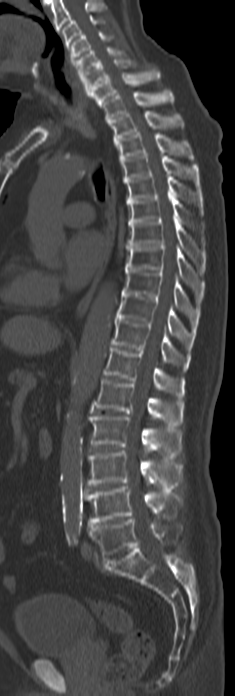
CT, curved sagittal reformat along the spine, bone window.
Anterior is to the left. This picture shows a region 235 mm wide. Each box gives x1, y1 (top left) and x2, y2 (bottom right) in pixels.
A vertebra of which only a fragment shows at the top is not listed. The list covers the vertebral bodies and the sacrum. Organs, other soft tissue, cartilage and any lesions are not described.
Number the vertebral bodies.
The C2 vertebra is at x1=50 y1=0 x2=69 y2=29 (only partly shown). C3: x1=63 y1=23 x2=78 y2=40. The C4 vertebra is at x1=69 y1=39 x2=89 y2=56. C5 at x1=76 y1=54 x2=97 y2=71. The C6 vertebra is at x1=82 y1=67 x2=104 y2=86. C7 at x1=90 y1=81 x2=113 y2=100. T1 at x1=103 y1=97 x2=124 y2=117. The T2 vertebra is at x1=111 y1=117 x2=134 y2=137. T3 at x1=120 y1=137 x2=141 y2=155. T4: x1=123 y1=156 x2=147 y2=176. T5 at x1=128 y1=177 x2=155 y2=199. T6: x1=131 y1=199 x2=160 y2=221. The T7 vertebra is at x1=132 y1=222 x2=163 y2=245. T8 at x1=129 y1=249 x2=163 y2=269. T9 at x1=126 y1=272 x2=161 y2=296. T10 at x1=118 y1=295 x2=157 y2=320. T11: x1=114 y1=320 x2=149 y2=348. The T12 vertebra is at x1=105 y1=350 x2=140 y2=377. L1 at x1=96 y1=381 x2=133 y2=410. L2: x1=93 y1=416 x2=128 y2=443. L3 at x1=92 y1=453 x2=127 y2=482. L4: x1=91 y1=486 x2=131 y2=519. L5: x1=90 y1=521 x2=134 y2=554. The sacrum and coccyx are at x1=105 y1=543 x2=197 y2=686.